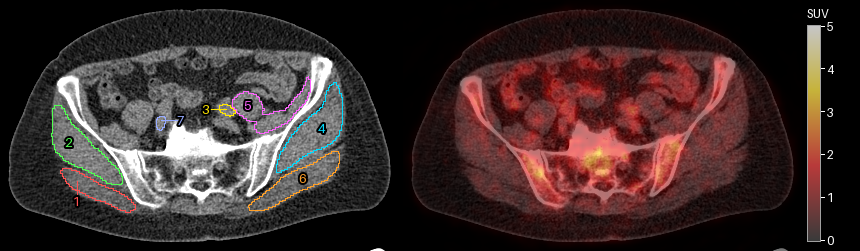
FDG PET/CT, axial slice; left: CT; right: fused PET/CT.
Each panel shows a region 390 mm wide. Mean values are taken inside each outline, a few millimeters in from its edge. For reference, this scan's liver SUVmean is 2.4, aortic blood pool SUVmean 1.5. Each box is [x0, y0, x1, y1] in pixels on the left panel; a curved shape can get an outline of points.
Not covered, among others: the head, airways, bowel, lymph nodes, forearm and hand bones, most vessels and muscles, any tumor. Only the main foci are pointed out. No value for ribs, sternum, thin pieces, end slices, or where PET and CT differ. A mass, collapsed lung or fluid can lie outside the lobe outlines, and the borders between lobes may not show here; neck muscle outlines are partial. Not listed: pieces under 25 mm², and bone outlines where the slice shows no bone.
The slice passes through the pelvis.
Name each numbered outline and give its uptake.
1: right gluteus maximus, SUVmean 0.5
2: right gluteus medius, SUVmean 0.7
3: left iliac artery
4: left gluteus medius, SUVmean 0.8
5: left iliopsoas, SUVmean 0.8
6: left gluteus maximus, SUVmean 0.5
7: right iliac vein
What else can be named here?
Right iliac artery: [156, 99, 171, 113]
Left iliac vein: [216, 116, 239, 130]
Left deep back muscles: [205, 196, 231, 213]; SUVmean 0.8
Right deep back muscles: [168, 194, 196, 213]; SUVmean 0.9
Right iliopsoas: [83, 101, 151, 147]; SUVmean 1.0
Left ilium: outline 314,56 330,61 330,73 321,93 288,128 264,186 246,195 256,152 254,141 281,131 306,103 311,92 311,59; SUVmean 1.9
Right ilium: outline 69,74 78,77 79,101 88,124 112,147 138,151 142,178 151,192 161,198 158,207 139,203 132,197 116,159 77,121 57,84; SUVmean 1.8
Sacrum: [139, 128, 255, 203]; SUVmean 1.6